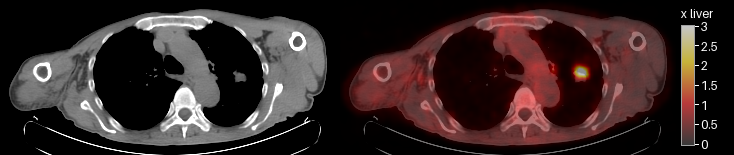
PET/CT with FDG, axial view; left: CT; right: fused PET/CT.
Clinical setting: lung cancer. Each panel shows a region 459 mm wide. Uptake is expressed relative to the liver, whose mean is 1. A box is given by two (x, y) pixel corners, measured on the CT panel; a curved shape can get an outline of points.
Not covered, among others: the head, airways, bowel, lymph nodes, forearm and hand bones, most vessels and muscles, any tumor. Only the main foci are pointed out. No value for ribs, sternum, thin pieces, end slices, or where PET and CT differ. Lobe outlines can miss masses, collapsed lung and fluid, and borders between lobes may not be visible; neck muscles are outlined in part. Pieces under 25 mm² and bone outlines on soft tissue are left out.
The slice passes through the chest.
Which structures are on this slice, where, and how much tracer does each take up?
| Structure | Location | Uptake |
|---|---|---|
| left lower lobe | (204, 82)-(262, 126) | mean uptake 0.2 times the liver's |
| right lower lobe | (109, 83)-(180, 129) | mean uptake 0.2 times the liver's |
| left upper lobe | (192, 23)-(262, 90) | mean uptake 0.2 times the liver's |
| right upper lobe | (93, 29)-(179, 109) | mean uptake 0.2 times the liver's |
| aorta | (171, 38)-(220, 106) | mean uptake 0.6 times the liver's |
| left deep back muscles | (188, 126)-(206, 137) | - |
| right deep back muscles | (159, 126)-(180, 139) | mean uptake 0.4 times the liver's |
| left humerus | (289, 31)-(305, 50) | mean uptake 0.3 times the liver's |
| right humerus | (33, 62)-(51, 81) | mean uptake 0.5 times the liver's |
| left scapula | outline (277, 83) (281, 84) (281, 90) (273, 100) (271, 113) (263, 122) (259, 123) (255, 128) (252, 128) (252, 126) (262, 121) (267, 114) | - |
| right scapula | outline (84, 100) (88, 102) (103, 125) (108, 129) (115, 130) (114, 132) (104, 129) (96, 116) (90, 110) (84, 109) (81, 106) (81, 103) | - |
| sternum | (152, 15)-(195, 27) | - |
| vertebrae (parts of two levels) | (175, 88)-(194, 104) and outline (175, 101) (181, 104) (193, 104) (195, 115) (208, 129) (203, 130) (191, 122) (175, 123) (161, 130) (161, 125) (176, 111) and (182, 125)-(186, 136) | - |
| right ribs | (102, 34)-(110, 43) and (89, 58)-(94, 70) and (89, 80)-(93, 90) and (96, 98)-(102, 109) and (167, 104)-(173, 116) and (110, 119)-(121, 130) | - |
| left ribs | (235, 27)-(245, 36) and (253, 45)-(261, 54) and (262, 64)-(267, 73) and (262, 84)-(266, 96) and (196, 107)-(210, 126) and (243, 112)-(257, 127) | - |
There is a focus of increased uptake in the left lung field, in or next to the left upper lobe (peak above 3 times the liver's mean, the top of the scale), at (234, 65)-(248, 77).